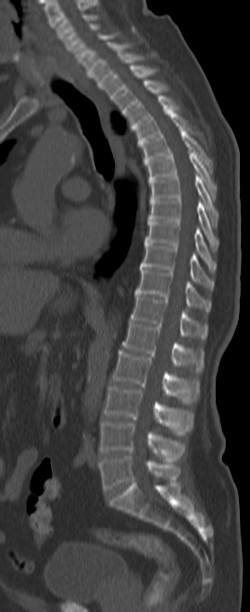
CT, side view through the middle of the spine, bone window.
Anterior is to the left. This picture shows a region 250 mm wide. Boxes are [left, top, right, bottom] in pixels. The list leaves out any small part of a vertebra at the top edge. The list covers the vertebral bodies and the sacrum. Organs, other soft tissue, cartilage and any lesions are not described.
Vertebral levels from the top down:
C2: [46, 0, 64, 26] (cut by the top edge)
C3: [57, 22, 70, 34]
C4: [63, 35, 77, 48]
C5: [74, 46, 86, 57]
C6: [84, 54, 98, 69]
C7: [92, 65, 109, 81]
T1: [104, 78, 121, 95]
T2: [115, 92, 135, 108]
T3: [128, 106, 146, 124]
T4: [136, 121, 157, 139]
T5: [143, 138, 168, 158]
T6: [147, 157, 176, 178]
T7: [150, 179, 180, 197]
T8: [150, 201, 180, 221]
T9: [149, 222, 179, 244]
T10: [144, 246, 176, 269]
T11: [141, 273, 171, 296]
T12: [133, 298, 165, 323]
L1: [125, 325, 157, 352]
L2: [114, 354, 149, 383]
L3: [105, 387, 141, 416]
L4: [102, 423, 133, 449]
L5: [100, 457, 132, 487]
Sacrum and coccyx: [108, 480, 213, 593]